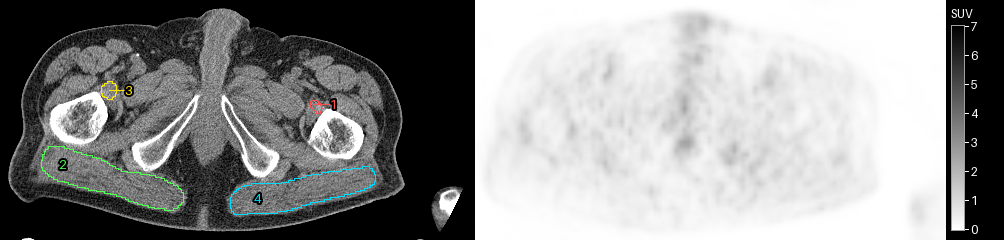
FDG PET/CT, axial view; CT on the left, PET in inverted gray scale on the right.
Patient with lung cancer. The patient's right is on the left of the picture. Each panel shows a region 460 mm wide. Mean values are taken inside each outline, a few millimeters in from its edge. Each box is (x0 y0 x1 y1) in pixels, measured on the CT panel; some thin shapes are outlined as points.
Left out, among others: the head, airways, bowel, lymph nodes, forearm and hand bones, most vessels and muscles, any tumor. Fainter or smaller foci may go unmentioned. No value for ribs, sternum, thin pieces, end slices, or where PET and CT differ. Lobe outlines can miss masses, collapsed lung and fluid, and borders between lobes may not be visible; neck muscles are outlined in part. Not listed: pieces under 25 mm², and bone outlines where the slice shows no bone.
The slice passes through the pelvis.
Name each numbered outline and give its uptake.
1: left iliopsoas
2: right gluteus maximus, SUVmean 0.5
3: right iliopsoas
4: left gluteus maximus, SUVmean 0.6
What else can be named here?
Left inferior pubic (ischiopubic) ramus and ischium: outline 221,95 227,98 246,130 262,146 277,152 277,164 266,176 254,176 245,165 241,145 222,111; SUVmean 1.1
Right inferior pubic (ischiopubic) ramus and ischium: outline 194,95 198,95 197,107 173,141 166,159 158,167 144,170 134,159 134,143 160,134 187,108; SUVmean 0.6
Left femur: (308 109 363 160); SUVmean 0.5
Right femur: (48 92 107 145); SUVmean 0.6